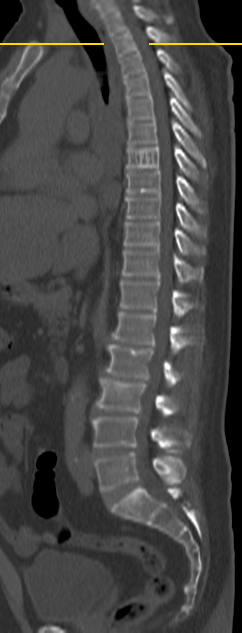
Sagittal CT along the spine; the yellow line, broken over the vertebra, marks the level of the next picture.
The slice is at T2.
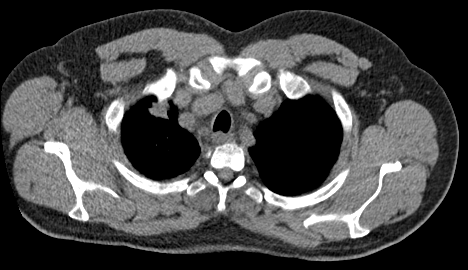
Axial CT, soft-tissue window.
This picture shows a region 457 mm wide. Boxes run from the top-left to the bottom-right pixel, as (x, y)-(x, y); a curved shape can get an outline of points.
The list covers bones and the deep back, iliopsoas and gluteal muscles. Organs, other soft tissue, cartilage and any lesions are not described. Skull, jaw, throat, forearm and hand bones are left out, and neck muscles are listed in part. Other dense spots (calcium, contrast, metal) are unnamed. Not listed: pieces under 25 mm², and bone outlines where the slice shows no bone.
T2 at (211, 143)-(243, 170) and (204, 174)-(245, 210). Part of T3 at (188, 181)-(203, 194) and (246, 188)-(260, 201) and (234, 177)-(243, 184) and (206, 172)-(216, 179). The left rib 1 is at (278, 71)-(310, 97). Left rib 2 at (334, 92)-(351, 130). The left rib 3 is at outline (346, 171) (339, 187) (313, 204) (286, 208) (269, 202) (264, 196) (263, 190) (281, 197) (310, 195). Right rib 1: (143, 70)-(183, 99). The right rib 2 is at (106, 101)-(122, 131). Right rib 3: outline (115, 163) (144, 180) (156, 181) (160, 185) (187, 180) (187, 186) (182, 190) (163, 193) (147, 190) (124, 176). Sternum at (209, 57)-(261, 75). The left clavicle is at (249, 71)-(272, 93). The right clavicle is at (187, 67)-(209, 88). Left scapula: outline (395, 162) (400, 164) (400, 168) (382, 177) (378, 193) (359, 216) (359, 224) (368, 231) (365, 234) (351, 236) (348, 225) (339, 219) (306, 225) (314, 214) (338, 212) (342, 217) (354, 212) (377, 189) (381, 166). Right scapula: outline (50, 141) (62, 142) (68, 147) (79, 177) (114, 194) (98, 188) (86, 191) (82, 195) (82, 205) (87, 219) (69, 214) (76, 197) (63, 162) (45, 149) (45, 144). The left paraspinal muscles are at (229, 191)-(259, 217). The right paraspinal muscles are at (184, 188)-(217, 213).